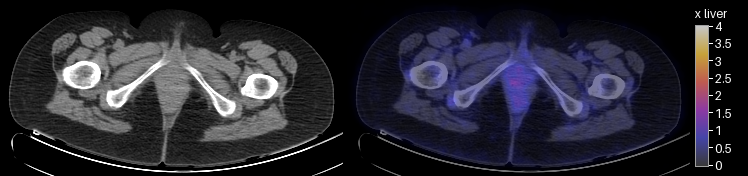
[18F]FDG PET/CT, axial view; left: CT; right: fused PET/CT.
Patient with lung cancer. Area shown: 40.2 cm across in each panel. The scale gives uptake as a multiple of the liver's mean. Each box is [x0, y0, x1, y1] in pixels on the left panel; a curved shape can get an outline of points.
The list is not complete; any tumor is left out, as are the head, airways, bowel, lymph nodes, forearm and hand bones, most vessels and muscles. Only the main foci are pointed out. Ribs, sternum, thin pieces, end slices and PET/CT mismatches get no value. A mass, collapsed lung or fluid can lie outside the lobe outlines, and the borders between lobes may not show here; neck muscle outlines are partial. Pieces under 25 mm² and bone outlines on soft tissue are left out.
Pelvis.
[{"structure": "left gluteus maximus", "location": "[206, 105, 283, 141]", "uptake": "about 0.2 x liver"}, {"structure": "right gluteus maximus", "location": "[53, 90, 128, 132]", "uptake": "about 0.2 x liver"}, {"structure": "left iliopsoas muscle", "location": "[245, 67, 250, 73]"}, {"structure": "right iliopsoas muscle", "location": "[95, 50, 105, 64]"}, {"structure": "left ischiopubic ramus and ischium", "location": "outline 182,58 215,92 234,103 231,113 225,116 217,110 205,89 182,65", "uptake": "about 0.3 x liver"}, {"structure": "right ischium and pubis", "location": "outline 164,56 168,61 142,80 120,106 109,105 108,91 132,83", "uptake": "about 0.3 x liver"}, {"structure": "left femur", "location": "[242, 74, 278, 98]", "uptake": "about 0.3 x liver"}, {"structure": "right femur", "location": "[63, 61, 100, 88]", "uptake": "about 0.3 x liver"}]